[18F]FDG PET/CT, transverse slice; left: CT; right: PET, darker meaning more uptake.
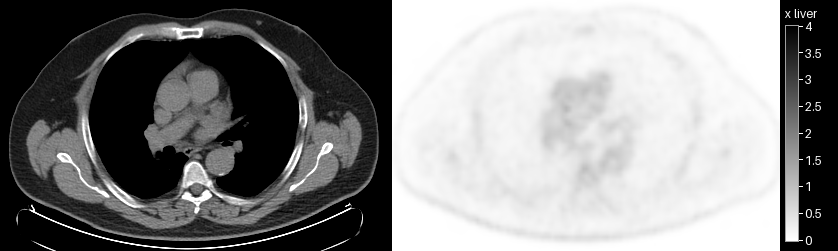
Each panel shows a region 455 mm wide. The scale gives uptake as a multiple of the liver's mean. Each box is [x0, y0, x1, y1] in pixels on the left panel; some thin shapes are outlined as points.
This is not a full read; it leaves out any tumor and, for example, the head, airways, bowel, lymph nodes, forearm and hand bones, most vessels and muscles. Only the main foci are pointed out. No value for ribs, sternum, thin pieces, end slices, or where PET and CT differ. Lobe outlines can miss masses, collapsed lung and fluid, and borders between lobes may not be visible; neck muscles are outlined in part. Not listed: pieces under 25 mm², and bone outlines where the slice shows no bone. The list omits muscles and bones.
Chest.
Left lower lobe [217, 137, 293, 195]: mean uptake 0.2 times the liver's. Right lower lobe [128, 153, 187, 199]: mean uptake 0.3 times the liver's. Left upper lobe, [185, 36, 298, 140], mean uptake 0.2 times the liver's. Right upper lobe [91, 41, 187, 190]: mean uptake 0.2 times the liver's. The aorta is at [157, 82, 188, 110] and [206, 148, 234, 176], mean uptake 0.8 times the liver's. The pulmonary artery is at [187, 71, 216, 104] and [150, 117, 189, 148], mean uptake 0.8 times the liver's.